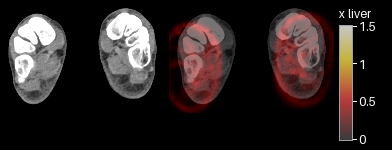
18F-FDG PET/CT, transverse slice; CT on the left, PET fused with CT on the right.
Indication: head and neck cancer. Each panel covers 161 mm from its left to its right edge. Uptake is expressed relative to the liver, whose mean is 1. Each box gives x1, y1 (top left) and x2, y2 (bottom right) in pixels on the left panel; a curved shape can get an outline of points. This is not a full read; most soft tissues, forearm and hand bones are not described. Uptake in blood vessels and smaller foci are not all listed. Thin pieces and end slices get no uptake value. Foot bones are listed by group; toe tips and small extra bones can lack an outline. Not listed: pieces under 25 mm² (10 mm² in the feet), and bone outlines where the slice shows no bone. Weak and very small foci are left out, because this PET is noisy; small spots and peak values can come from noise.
Ankle or foot level.
On this slice:
Right tarsal and metatarsal bones: x1=14 y1=17 x2=54 y2=82; mean uptake 0.2 times the liver's
Left tarsal bones: x1=107 y1=12 x2=149 y2=67; mean uptake 0.2 times the liver's